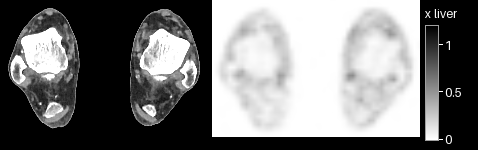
[18F]FDG PET/CT, axial slice; CT on the left, PET in inverted gray scale on the right.
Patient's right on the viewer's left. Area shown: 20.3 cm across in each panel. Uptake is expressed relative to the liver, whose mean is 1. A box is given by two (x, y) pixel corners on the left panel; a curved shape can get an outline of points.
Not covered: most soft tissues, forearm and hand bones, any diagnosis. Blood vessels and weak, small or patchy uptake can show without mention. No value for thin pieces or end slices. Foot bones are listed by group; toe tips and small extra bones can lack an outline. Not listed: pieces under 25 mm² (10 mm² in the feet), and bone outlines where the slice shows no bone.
The slice passes through the ankles or feet.
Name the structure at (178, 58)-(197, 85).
Left fibula, mean uptake 0.1 times the liver's.
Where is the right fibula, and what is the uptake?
At (11, 54)-(28, 80); mean uptake 0.1 times the liver's.
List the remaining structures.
Right tarsal bones: (21, 28)-(67, 80) and (46, 103)-(62, 117); mean uptake 0.1 times the liver's
Left tarsal bones: (141, 29)-(189, 82) and (146, 106)-(154, 116); mean uptake 0.1 times the liver's